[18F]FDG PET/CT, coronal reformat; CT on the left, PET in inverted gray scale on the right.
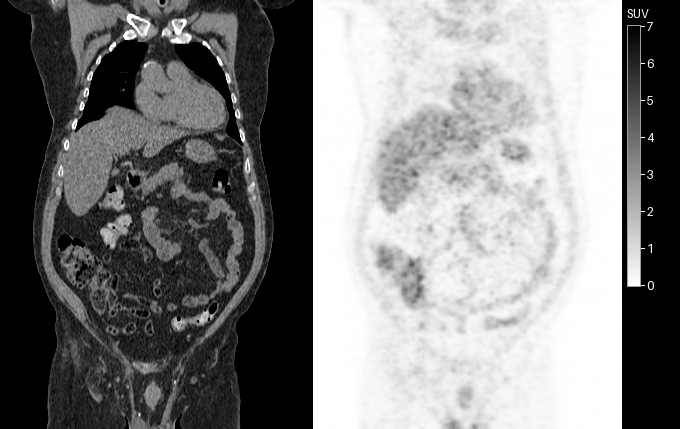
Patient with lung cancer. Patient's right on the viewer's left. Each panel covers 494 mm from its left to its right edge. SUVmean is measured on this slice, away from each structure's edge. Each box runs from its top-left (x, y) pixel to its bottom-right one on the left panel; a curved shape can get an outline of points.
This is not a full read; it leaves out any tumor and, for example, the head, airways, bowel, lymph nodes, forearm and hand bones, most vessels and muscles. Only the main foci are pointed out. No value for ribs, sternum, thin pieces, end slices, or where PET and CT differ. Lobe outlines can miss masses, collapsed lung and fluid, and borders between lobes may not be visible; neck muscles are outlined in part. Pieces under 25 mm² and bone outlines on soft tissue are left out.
The plane lies in the front part of the trunk.
[{"structure": "gallbladder", "location": "(112, 169) to (117, 175)"}, {"structure": "liver", "location": "(64, 107) to (186, 214)", "uptake": "SUVmean about 2.4"}, {"structure": "right lower lobe", "location": "outline (106, 103) (113, 104) (104, 108) (98, 119) (87, 121) (76, 130) (83, 111) (90, 111)"}, {"structure": "right middle lobe", "location": "(84, 79) to (133, 110)", "uptake": "SUVmean about 0.7"}, {"structure": "left upper lobe", "location": "outline (193, 43) (197, 43) (207, 49) (223, 73) (239, 140) (230, 136) (226, 130) (231, 114) (227, 108) (225, 97) (209, 81) (189, 68) (176, 53) (175, 45) (192, 45)", "uptake": "SUVmean about 0.5"}, {"structure": "right upper lobe", "location": "(92, 41) to (146, 81)", "uptake": "SUVmean about 0.5"}, {"structure": "pancreas", "location": "(142, 163) to (182, 194)", "uptake": "SUVmean about 1.7"}, {"structure": "stomach", "location": "(185, 139) to (214, 162)", "uptake": "SUVmean about 2.2"}, {"structure": "left thyroid lobe", "location": "(165, 7) to (171, 12)"}, {"structure": "right thyroid lobe", "location": "(153, 6) to (157, 12)"}, {"structure": "myocardium", "location": "(177, 82) to (225, 128)", "uptake": "SUVmean about 1.6"}, {"structure": "right atrium", "location": "(135, 81) to (162, 121)", "uptake": "SUVmean about 2.0"}, {"structure": "left ventricle", "location": "(189, 90) to (219, 123)", "uptake": "SUVmean about 1.6"}, {"structure": "right ventricle", "location": "(161, 71) to (194, 125)", "uptake": "SUVmean about 1.6"}, {"structure": "aorta", "location": "(142, 62) to (169, 93)", "uptake": "SUVmean about 1.7"}, {"structure": "portal and splenic vein", "location": "(133, 144) to (143, 149)"}, {"structure": "pulmonary artery", "location": "(166, 62) to (184, 74)", "uptake": "SUVmean about 1.6"}, {"structure": "left clavicle", "location": "(172, 19) to (185, 33)", "uptake": "SUVmean about 1.4"}, {"structure": "right clavicle", "location": "(127, 15) to (149, 36)", "uptake": "SUVmean about 1.6"}, {"structure": "sternum", "location": "(164, 30) to (170, 36) and (173, 37) to (175, 40)"}, {"structure": "right ribs", "location": "(124, 30) to (134, 38) and (109, 43) to (114, 51) and (96, 56) to (100, 65) and (87, 71) to (92, 80) and (83, 88) to (88, 96) and (79, 103) to (83, 110) and (72, 120) to (76, 128) and (65, 141) to (67, 149) and (59, 165) to (61, 175)"}, {"structure": "left ribs", "location": "(187, 36) to (190, 42) and (203, 41) to (209, 48) and (217, 58) to (221, 66) and (225, 73) to (229, 83) and (231, 94) to (235, 102) and (234, 109) to (238, 117) and (239, 129) to (243, 141) and (245, 157) to (249, 171)"}]